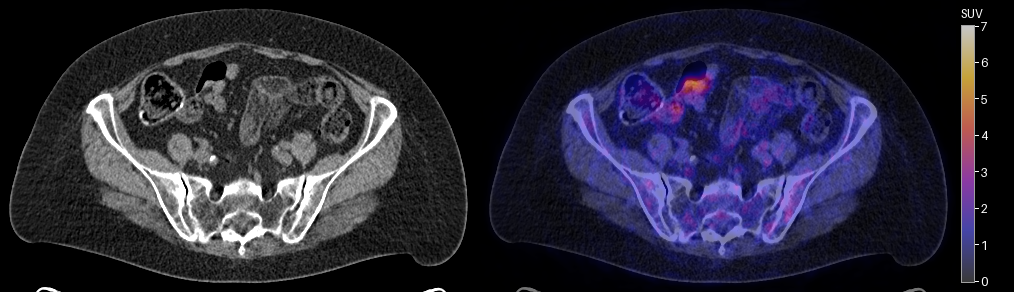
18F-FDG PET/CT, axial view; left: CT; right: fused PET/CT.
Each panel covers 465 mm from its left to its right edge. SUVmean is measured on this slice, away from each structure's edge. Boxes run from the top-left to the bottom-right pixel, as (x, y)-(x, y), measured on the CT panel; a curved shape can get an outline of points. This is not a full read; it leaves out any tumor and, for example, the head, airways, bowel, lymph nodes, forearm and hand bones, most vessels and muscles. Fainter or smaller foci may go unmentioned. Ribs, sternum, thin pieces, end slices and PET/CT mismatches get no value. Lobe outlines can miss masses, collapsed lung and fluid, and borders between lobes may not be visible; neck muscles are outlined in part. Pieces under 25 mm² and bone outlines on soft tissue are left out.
The slice passes through the pelvis.
Anatomy and uptake:
Left iliac artery: (280, 142)-(288, 149)
Right iliac artery: (199, 140)-(208, 149)
Left iliac vein: (279, 151)-(291, 166)
Right iliac vein: (194, 148)-(208, 162)
Left paraspinal muscles: (251, 237)-(278, 256); mean SUV 0.8
Right paraspinal muscles: (203, 239)-(236, 256); mean SUV 0.8
Left gluteus maximus: (309, 196)-(376, 241); mean SUV 0.7
Right gluteus maximus: outline (100, 190) (114, 191) (141, 202) (167, 223) (171, 235) (160, 235) (108, 206) (100, 199); mean SUV 0.6
Left gluteus medius: outline (394, 127) (399, 133) (399, 146) (390, 176) (335, 206) (325, 207) (326, 197) (337, 180) (372, 153); mean SUV 1.0
Right gluteus medius: outline (85, 127) (93, 128) (105, 146) (147, 183) (156, 201) (148, 202) (92, 175) (83, 156) (82, 131); mean SUV 0.8
Left iliacus muscle: outline (366, 120) (361, 146) (336, 166) (314, 172) (316, 163) (323, 157) (352, 147); mean SUV 1.2
Left psoas muscle: (289, 134)-(315, 161); mean SUV 1.4
Right iliopsoas muscle: (119, 127)-(193, 170); mean SUV 1.3
Left iliac bone: outline (373, 96) (384, 97) (392, 103) (396, 110) (395, 119) (375, 146) (354, 159) (333, 179) (304, 235) (298, 241) (288, 243) (283, 234) (287, 234) (296, 221) (306, 177) (336, 170) (362, 146); mean SUV 1.6
Right iliac bone: outline (103, 93) (111, 93) (113, 97) (116, 130) (134, 158) (151, 170) (178, 173) (181, 177) (185, 190) (181, 213) (193, 238) (183, 238) (177, 232) (148, 177) (112, 146) (99, 123) (86, 112) (91, 100); mean SUV 1.6
Sacrum: (185, 176)-(302, 255); mean SUV 1.4
There is also increased uptake at (206, 80)-(219, 87) (SUV up to 5.0 here), outside the named organs.